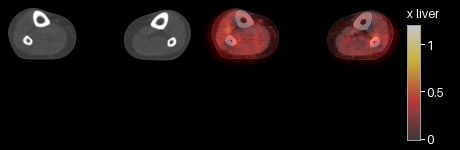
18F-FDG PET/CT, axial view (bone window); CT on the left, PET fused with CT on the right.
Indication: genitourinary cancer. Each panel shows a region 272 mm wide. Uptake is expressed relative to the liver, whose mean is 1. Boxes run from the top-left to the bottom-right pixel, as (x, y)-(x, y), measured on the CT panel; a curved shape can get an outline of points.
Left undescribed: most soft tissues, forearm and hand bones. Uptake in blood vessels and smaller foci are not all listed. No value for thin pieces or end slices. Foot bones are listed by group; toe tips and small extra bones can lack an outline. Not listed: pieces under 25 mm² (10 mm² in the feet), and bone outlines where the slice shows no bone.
Lower legs.
Left fibula at (167, 37)-(176, 46). Right fibula: (22, 35)-(32, 45). Left tibia, (151, 12)-(168, 29), about 0.1 x liver. The right tibia is at (32, 10)-(49, 27), about 0.2 x liver.